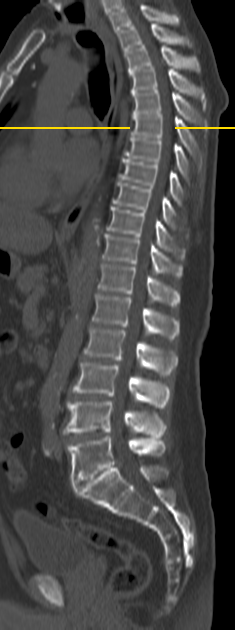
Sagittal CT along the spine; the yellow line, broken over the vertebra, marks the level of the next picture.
The line runs through the body of T6.
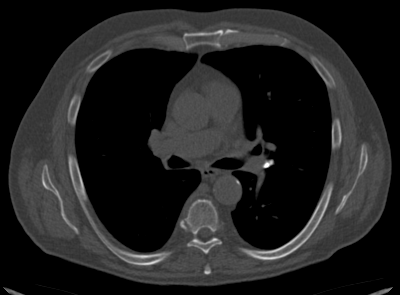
Axial CT, bone window.
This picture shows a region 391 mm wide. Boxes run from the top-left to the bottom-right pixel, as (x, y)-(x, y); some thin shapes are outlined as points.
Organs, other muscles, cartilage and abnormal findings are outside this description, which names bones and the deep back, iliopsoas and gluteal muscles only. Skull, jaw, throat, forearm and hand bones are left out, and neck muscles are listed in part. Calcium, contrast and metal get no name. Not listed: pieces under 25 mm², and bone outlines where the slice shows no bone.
Part of T5 at (205, 264)-(210, 274). The T6 vertebra is at (185, 200)-(216, 236) and (186, 237)-(221, 253). The left 5th rib is at (311, 57)-(335, 88). Left 6th rib at (331, 120)-(341, 149). Left 7th rib at outline (328, 186) (332, 189) (321, 219) (295, 250) (275, 259) (259, 259) (243, 251) (273, 251) (289, 243) (305, 228). The right 5th rib is at (86, 50)-(110, 73). Right 6th rib at (68, 95)-(79, 125) and (180, 221)-(187, 232). The right 7th rib is at outline (69, 157) (75, 158) (84, 187) (85, 208) (102, 236) (113, 246) (131, 254) (167, 252) (163, 259) (142, 265) (126, 262) (109, 250) (83, 210) (69, 173). Sternum at (182, 30)-(223, 49). Left scapula: outline (363, 145) (367, 153) (366, 166) (343, 207) (336, 213) (343, 196) (355, 182). The right scapula is at outline (44, 166) (47, 167) (50, 180) (62, 200) (64, 214) (77, 232) (63, 219) (56, 195) (43, 186) (41, 175). Left deep back muscles at (211, 247)-(249, 270). The right deep back muscles are at (170, 249)-(202, 271).